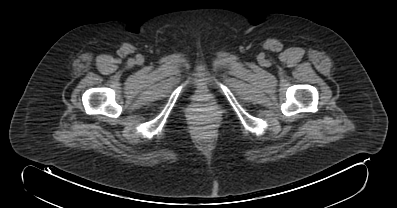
CT, axial slice, soft-tissue window.
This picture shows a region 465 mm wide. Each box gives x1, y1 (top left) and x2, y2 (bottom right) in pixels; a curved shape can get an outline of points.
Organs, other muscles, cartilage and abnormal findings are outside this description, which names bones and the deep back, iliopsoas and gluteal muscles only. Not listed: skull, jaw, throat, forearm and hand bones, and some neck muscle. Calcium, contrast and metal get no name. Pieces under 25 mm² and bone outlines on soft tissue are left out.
Pelvis.
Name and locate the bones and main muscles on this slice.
[{"structure": "left inferior pubic (ischiopubic) ramus and ischium", "location": "outline 218,83 229,90 248,114 265,122 266,126 261,134 245,128"}, {"structure": "right inferior pubic (ischiopubic) ramus and ischium", "location": "outline 179,86 182,87 160,131 150,138 139,135 137,127 154,119"}, {"structure": "left femur", "location": "x1=282 y1=84 x2=318 y2=115"}, {"structure": "right femur", "location": "x1=82 y1=87 x2=121 y2=117"}, {"structure": "left gluteus maximus", "location": "x1=247 y1=115 x2=347 y2=162"}, {"structure": "right gluteus maximus", "location": "x1=61 y1=121 x2=174 y2=164"}, {"structure": "left iliopsoas", "location": "x1=280 y1=78 x2=288 y2=88"}, {"structure": "right iliopsoas", "location": "x1=112 y1=81 x2=118 y2=89"}]